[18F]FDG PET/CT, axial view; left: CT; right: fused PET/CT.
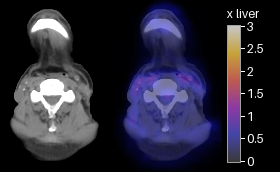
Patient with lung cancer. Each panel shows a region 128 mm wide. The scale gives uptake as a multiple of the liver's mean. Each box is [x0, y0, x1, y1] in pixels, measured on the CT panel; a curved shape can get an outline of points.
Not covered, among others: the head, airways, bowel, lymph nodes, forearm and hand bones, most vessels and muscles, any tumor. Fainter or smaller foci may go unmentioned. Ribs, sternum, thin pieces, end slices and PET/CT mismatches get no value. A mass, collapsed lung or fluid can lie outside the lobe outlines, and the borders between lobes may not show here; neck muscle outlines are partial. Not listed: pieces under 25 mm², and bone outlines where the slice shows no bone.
Level of the middle cervical spine.
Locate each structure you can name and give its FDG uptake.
On this slice:
Cervical vertebrae (parts of three levels): [43, 79, 59, 84] and outline 60,83 63,92 70,90 73,93 73,99 64,100 54,112 54,116 50,117 48,109 40,100 31,99 31,92 33,90 39,93 41,84 51,89 and [49, 125, 55, 130]